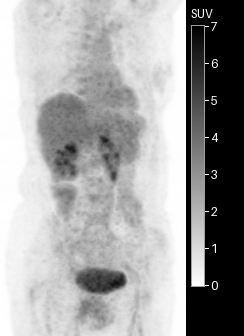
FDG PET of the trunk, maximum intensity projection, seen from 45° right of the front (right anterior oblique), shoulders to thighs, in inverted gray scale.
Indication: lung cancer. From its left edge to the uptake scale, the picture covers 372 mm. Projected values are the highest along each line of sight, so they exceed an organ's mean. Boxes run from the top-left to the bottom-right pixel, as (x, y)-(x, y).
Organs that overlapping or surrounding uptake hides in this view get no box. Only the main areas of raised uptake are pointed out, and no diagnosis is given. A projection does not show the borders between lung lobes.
| Structure | Location | Uptake |
|---|---|---|
| heart | (79, 68)-(142, 117) | peak SUV 3.7 in this picture |
| liver | (36, 93)-(148, 185) | projected value about SUV 3.3 |
| left kidney | (93, 133)-(124, 188) | peak SUV 6.3 in this picture |
| right kidney | (46, 139)-(86, 183) | peak SUV 6.3 in this picture |
| urinary bladder | (74, 269)-(127, 296) | peak SUV 6.6 in this picture |